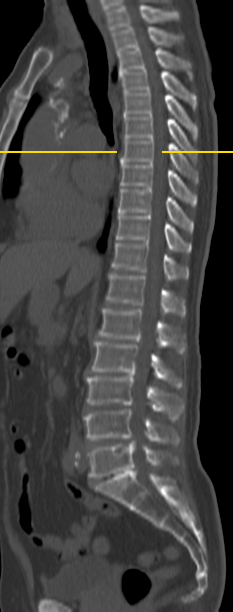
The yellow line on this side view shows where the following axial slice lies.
The slice is at T7.
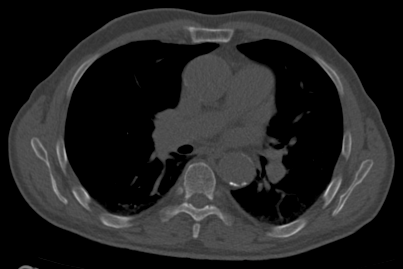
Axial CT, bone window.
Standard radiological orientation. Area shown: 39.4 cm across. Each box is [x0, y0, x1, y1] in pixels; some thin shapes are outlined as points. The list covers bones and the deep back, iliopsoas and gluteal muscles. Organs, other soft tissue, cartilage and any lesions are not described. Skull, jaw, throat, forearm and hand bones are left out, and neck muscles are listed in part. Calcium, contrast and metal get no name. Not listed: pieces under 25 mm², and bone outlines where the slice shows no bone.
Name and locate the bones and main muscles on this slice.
Anatomy:
Part of T6: [193, 223, 199, 236]
T7 vertebra: [184, 163, 214, 200] and [160, 203, 232, 225]
Left 4th rib: [317, 58, 343, 94]
Left 5th rib: [341, 132, 351, 159]
Left 6th rib: [323, 178, 340, 208]
Left 7th rib: [267, 220, 305, 236]
Right 4th rib: [67, 57, 95, 96]
Right 5th rib: [56, 141, 66, 174]
Right 6th rib: [73, 187, 89, 209]
Right 7th rib: [101, 215, 132, 226]
Sternum: [191, 27, 232, 42]
Left scapula: outline 366,160 372,161 369,171 353,188 341,209 333,214 340,195 349,187 361,164
Right scapula: outline 32,138 37,138 45,149 57,189 65,198 66,203 54,192 48,167 31,146
Left deep back muscles: [203, 220, 248, 243]
Right deep back muscles: [147, 217, 191, 239]